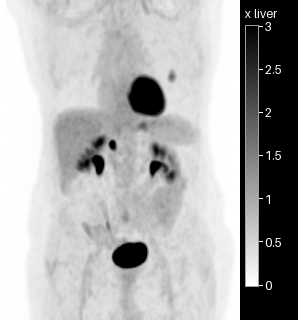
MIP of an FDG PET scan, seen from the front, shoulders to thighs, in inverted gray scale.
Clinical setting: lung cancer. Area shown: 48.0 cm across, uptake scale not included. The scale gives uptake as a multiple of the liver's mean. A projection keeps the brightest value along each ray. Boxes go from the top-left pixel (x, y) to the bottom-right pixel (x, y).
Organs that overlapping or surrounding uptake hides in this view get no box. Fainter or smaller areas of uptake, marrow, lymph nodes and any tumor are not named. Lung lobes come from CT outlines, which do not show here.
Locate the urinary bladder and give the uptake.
At (111, 242) to (149, 270); peak above 3 times the liver's mean, the top of the scale.
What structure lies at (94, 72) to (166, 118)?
Heart, peak above 3 times the liver's mean, the top of the scale.
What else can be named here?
Liver: (54, 107) to (143, 188); projected value about 1.1 x the liver's mean
Right kidney: (68, 129) to (111, 185); peak above 3 times the liver's mean, the top of the scale
Left kidney: (145, 137) to (183, 190); peak above 3 times the liver's mean, the top of the scale
Spleen: (145, 113) to (196, 148); projected value about 0.8 x the liver's mean
Focal uptake in the left lung field, in or next to the left lower lobe, at (168, 72) to (175, 80): peak uptake 1.8 times the liver's mean.
There is also increased uptake at (108, 139) to (116, 150) on this projection (peak above 3 times the liver's mean, the top of the scale).